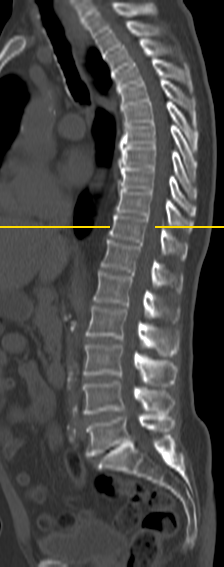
The yellow line on this side view shows where the following axial slice lies.
Level: T11.
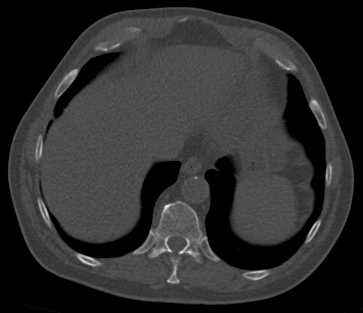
CT, axial slice, bone window.
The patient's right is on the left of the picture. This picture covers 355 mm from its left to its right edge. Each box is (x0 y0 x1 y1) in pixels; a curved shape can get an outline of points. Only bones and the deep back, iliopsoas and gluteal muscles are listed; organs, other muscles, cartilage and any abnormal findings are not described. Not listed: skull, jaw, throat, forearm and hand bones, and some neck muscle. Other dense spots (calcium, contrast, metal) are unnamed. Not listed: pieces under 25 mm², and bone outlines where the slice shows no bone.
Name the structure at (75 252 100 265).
Right 10th rib.
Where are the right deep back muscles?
At (113 257 168 282).
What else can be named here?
Right 8th rib: (36 134 42 159)
Left 8th rib: (326 163 331 184)
Left 9th rib: (306 219 320 242)
Right 11th rib: (132 231 155 253)
Left 10th rib: (244 269 269 279)
Right 9th rib: (38 197 49 225)
Left 11th rib: (199 237 219 261)
Left deep back muscles: (180 262 236 288)
Left 7th rib: (312 105 325 128)
Right 7th rib: (55 77 71 96)
T11 vertebra: (147 202 202 262)
Part of T10: (167 260 179 282)